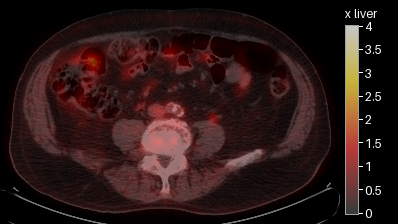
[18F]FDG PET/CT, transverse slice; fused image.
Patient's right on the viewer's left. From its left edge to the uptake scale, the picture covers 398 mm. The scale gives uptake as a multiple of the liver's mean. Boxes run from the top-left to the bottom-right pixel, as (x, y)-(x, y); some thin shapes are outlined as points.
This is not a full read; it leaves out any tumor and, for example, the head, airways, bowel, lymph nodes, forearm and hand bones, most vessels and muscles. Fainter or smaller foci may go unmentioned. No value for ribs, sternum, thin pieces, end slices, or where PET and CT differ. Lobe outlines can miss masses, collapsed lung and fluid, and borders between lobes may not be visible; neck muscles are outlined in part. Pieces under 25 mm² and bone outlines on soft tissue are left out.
Level of the iliac crests.
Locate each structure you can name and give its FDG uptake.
The left common iliac artery is at (174, 106)-(183, 116). Right common iliac artery at (166, 103)-(174, 112). The inferior vena cava is at (148, 103)-(164, 116). Left deep back muscles, (172, 171)-(222, 200), mean uptake 0.4 times the liver's. The right deep back muscles are at (107, 167)-(159, 200), mean uptake 0.5 times the liver's. Left psoas (197, 122)-(222, 154): mean uptake 0.4 times the liver's. Right psoas (114, 120)-(142, 151): mean uptake 0.5 times the liver's. The left ilium is at (227, 150)-(260, 166). Vertebrae (parts of two levels) (143, 123)-(190, 154) and (175, 154)-(186, 168) and (138, 156)-(154, 168) and outline (154, 160) (164, 169) (176, 160) (182, 168) (167, 176) (167, 192) (162, 191) (162, 178) (147, 170) (147, 166): mean uptake 0.6 times the liver's.